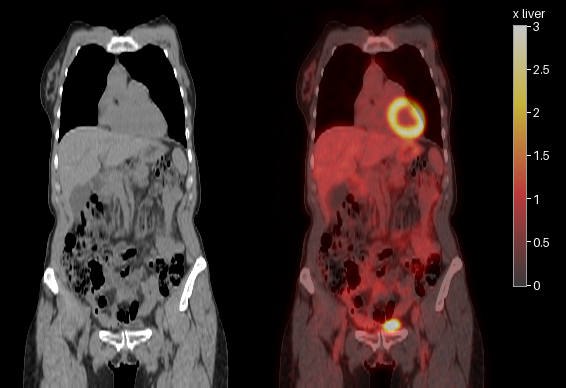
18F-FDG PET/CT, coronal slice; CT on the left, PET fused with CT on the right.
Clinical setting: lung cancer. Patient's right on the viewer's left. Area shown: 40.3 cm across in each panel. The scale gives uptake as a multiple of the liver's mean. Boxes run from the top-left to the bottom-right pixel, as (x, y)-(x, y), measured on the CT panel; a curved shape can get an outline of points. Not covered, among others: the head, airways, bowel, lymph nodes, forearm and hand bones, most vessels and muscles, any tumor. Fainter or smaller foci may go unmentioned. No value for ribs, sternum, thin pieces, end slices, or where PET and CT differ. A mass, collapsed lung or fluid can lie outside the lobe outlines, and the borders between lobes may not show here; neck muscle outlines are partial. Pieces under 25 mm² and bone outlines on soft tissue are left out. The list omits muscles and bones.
The plane lies in the front part of the trunk.
On this slice:
- Bladder: (127, 322)-(143, 331); peak above the display maximum of 3 x liver
- Gallbladder: (69, 185)-(89, 218); about 0.4 x liver
- Liver: outline (73, 128) (102, 128) (103, 131) (116, 131) (117, 135) (131, 135) (132, 138) (142, 138) (143, 141) (155, 141) (155, 143) (149, 143) (148, 146) (144, 146) (135, 155) (127, 155) (126, 159) (120, 162) (119, 165) (104, 165) (104, 153) (97, 155) (99, 171) (93, 174) (86, 181) (86, 184) (77, 184) (76, 187) (73, 187) (69, 194) (69, 209) (72, 213) (72, 221) (70, 221) (62, 199) (59, 177) (59, 147) (64, 135) (67, 134) (67, 131) (72, 131); mean uptake on this slice 1.0 times the whole liver's mean
- Lower lobe of the left lung: (169, 128)-(185, 146)
- Lower lobe of the right lung: (59, 125)-(74, 140)
- Middle lobe of the right lung: (60, 88)-(102, 127); about 0.2 x liver
- Upper lobe of the left lung: (119, 47)-(183, 130); about 0.2 x liver
- Upper lobe of the right lung: (63, 47)-(113, 90); about 0.2 x liver
- Pancreas: (106, 172)-(122, 193) and (129, 163)-(148, 180); about 0.7 x liver
- Spleen: (172, 150)-(187, 174); about 0.7 x liver
- Stomach with its contents: (139, 144)-(165, 162) and (102, 188)-(110, 196); about 1.0 x liver
- Heart muscle: (130, 103)-(167, 137); about 2.6 x liver
- Right atrium: (96, 91)-(115, 124); about 0.6 x liver
- Left ventricle: (138, 106)-(163, 134); about 1.3 x liver
- Right ventricle: (111, 91)-(148, 134); about 0.8 x liver
- Aorta: (107, 66)-(126, 99); about 0.7 x liver
- Left external iliac or femoral artery: (157, 307)-(162, 315)
- Right external iliac or femoral artery: (84, 307)-(89, 318)
- Left external iliac or femoral vein: (156, 313)-(161, 328)
- Right external iliac or femoral vein: (84, 319)-(90, 337)
- Portal or splenic vein: (100, 153)-(104, 159)
- Pulmonary artery: (129, 81)-(147, 93); about 0.6 x liver